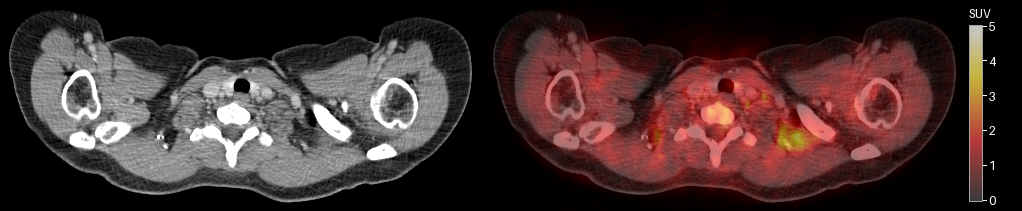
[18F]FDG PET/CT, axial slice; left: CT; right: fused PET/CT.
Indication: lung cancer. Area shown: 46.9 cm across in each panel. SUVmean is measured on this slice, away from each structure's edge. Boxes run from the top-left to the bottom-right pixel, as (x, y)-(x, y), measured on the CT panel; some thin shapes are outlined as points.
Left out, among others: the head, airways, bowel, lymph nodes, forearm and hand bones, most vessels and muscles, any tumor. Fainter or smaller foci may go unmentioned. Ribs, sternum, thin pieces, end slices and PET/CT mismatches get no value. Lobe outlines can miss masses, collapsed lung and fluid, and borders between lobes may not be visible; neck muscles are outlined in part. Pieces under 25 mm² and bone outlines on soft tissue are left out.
Lower neck and top of the chest.
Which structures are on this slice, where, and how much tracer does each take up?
| Structure | Location | Uptake |
|---|---|---|
| left thyroid lobe | (250, 81)-(259, 96) | - |
| right thyroid lobe | (222, 75)-(237, 95) | - |
| left deep back muscles | (238, 144)-(267, 168) | SUVmean 1.1 |
| right deep back muscles | (195, 141)-(224, 163) | SUVmean 1.2 |
| left clavicle | (315, 106)-(352, 140) | SUVmean 1.7 |
| right clavicle | (97, 121)-(129, 142) | SUVmean 1.1 |
| left humerus | (371, 77)-(417, 127) | SUVmean 1.1 |
| right humerus | (62, 69)-(99, 119) | SUVmean 0.9 |
| left scapula | (368, 143)-(395, 158) | SUVmean 1.0 |
| right scapula | (70, 127)-(97, 147) | SUVmean 1.0 |
| vertebrae (parts of two levels) | (217, 104)-(250, 123) and (191, 127)-(219, 140) and outline (255, 129) (256, 134) (246, 138) (237, 149) (234, 165) (229, 165) (229, 158) (226, 155) (228, 149) (225, 144) (219, 138) (208, 135) (208, 133) (219, 133) (223, 139) (228, 139) (234, 146) (245, 133) (253, 132) and (260, 133)-(271, 145) | SUVmean 2.5 |